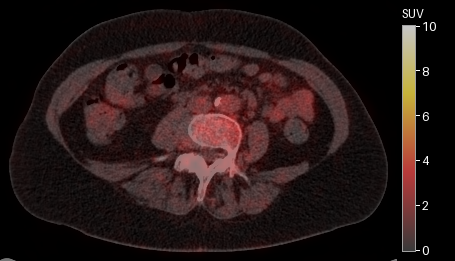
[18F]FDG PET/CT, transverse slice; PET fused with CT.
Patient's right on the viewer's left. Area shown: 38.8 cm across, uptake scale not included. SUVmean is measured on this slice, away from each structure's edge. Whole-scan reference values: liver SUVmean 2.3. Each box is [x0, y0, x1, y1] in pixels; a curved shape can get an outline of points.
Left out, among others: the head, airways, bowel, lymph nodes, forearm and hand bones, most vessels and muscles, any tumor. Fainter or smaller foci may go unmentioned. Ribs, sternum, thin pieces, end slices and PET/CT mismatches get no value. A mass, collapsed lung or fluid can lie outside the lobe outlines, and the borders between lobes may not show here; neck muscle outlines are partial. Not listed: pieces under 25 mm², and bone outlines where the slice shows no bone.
Abdomen.
Aorta, [216, 94, 239, 111], SUVmean about 2.1, similar to the liver. Inferior vena cava [189, 97, 210, 111]: SUVmean about 1.8, below the liver. The left deep back muscles are at [209, 179, 273, 218], SUVmean about 0.7. Right deep back muscles [126, 169, 193, 211]: SUVmean about 0.7. Left psoas [245, 122, 267, 161]: SUVmean about 1.3. Right psoas, [152, 108, 184, 148], SUVmean about 1.0. Vertebrae (parts of two levels) [183, 114, 245, 201] and [174, 154, 191, 170]: SUVmean about 2.2.